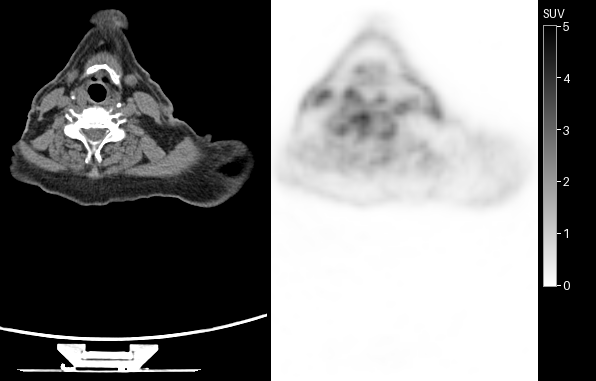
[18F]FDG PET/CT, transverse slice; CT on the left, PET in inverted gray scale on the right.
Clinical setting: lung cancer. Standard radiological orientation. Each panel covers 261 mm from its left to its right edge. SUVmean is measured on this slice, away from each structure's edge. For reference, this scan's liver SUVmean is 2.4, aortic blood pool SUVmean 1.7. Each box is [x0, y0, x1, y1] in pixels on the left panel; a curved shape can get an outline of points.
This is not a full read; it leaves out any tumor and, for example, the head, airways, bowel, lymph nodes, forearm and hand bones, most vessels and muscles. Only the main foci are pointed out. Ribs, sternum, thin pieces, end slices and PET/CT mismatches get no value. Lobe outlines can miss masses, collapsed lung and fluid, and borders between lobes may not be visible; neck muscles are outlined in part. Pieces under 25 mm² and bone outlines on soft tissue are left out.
Middle of the neck.
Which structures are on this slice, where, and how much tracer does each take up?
| Structure | Location |
|---|---|
| left deep back muscles (part) | [105, 152, 124, 168] |
| cervical vertebra | outline 97,107 108,115 120,113 110,122 116,124 124,119 116,127 123,130 123,137 101,146 98,152 100,162 93,154 89,162 85,162 87,147 80,138 65,134 65,127 68,124 77,126 77,118 70,109 78,115 and [65, 115, 72, 122] |